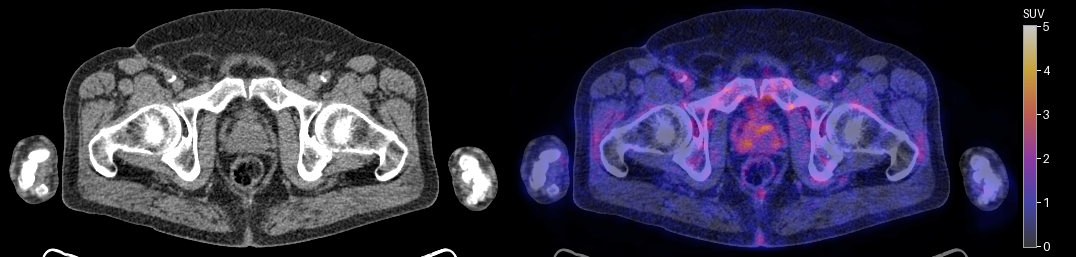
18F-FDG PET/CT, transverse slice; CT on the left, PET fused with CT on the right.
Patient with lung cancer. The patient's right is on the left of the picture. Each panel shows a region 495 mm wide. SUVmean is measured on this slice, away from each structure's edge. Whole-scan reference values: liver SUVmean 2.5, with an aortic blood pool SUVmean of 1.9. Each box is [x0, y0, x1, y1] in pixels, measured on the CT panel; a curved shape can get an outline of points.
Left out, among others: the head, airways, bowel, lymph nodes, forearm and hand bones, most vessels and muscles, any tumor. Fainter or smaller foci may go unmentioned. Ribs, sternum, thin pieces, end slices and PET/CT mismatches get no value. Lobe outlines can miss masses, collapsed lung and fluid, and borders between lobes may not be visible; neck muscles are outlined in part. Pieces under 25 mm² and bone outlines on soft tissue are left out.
Pelvis.
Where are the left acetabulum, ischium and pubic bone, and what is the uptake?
Outline 259,78 276,79 288,92 321,104 310,119 307,132 333,151 315,180 305,180 297,171 299,112 293,106 271,109 261,98 250,97 251,81; SUVmean 1.3.
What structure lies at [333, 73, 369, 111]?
Left iliopsoas, SUVmean 1.0.
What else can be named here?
Right femoral vein: [173, 78, 183, 89]
Right acetabulum, ischium and pubic bone: outline 225,78 241,79 244,95 231,98 221,111 207,109 196,116 199,172 193,180 182,180 162,160 165,150 188,135 187,122 173,104 204,95; SUVmean 1.4
Right iliopsoas: [134, 75, 162, 98]; SUVmean 0.9
Right gluteus maximus: outline 87,173 105,181 136,185 160,195 209,205 224,216 226,229 197,228 94,200 85,195 80,184 82,176; SUVmean 0.6
Left femoral artery: [320, 70, 330, 81]
Left femur: [315, 103, 407, 179]; SUVmean 0.7
Left gluteus maximus: [267, 172, 420, 232]; SUVmean 0.7
Left femoral vein: [308, 73, 321, 89]
Urinary bladder: [237, 106, 255, 119]
Right femoral artery: [165, 70, 175, 81]
Right femur: [88, 104, 181, 175]; SUVmean 0.7